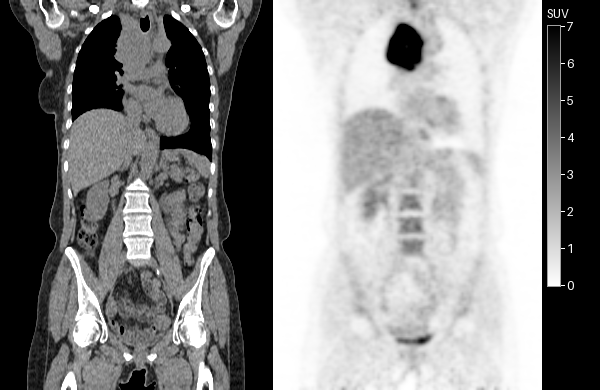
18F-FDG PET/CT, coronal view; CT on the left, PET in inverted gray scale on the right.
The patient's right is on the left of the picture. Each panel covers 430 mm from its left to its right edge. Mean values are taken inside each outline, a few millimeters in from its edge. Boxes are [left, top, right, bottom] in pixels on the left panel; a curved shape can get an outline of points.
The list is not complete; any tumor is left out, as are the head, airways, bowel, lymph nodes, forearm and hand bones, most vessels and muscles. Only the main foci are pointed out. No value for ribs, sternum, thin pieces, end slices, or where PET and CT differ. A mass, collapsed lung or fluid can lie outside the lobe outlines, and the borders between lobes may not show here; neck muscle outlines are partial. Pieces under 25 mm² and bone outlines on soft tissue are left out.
The plane lies in the middle of the trunk.
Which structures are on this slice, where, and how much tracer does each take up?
Anatomy and uptake:
Left adrenal gland: [159, 157, 166, 170]
Right adrenal gland: [119, 165, 125, 170]
Urinary bladder: [124, 334, 161, 346]; peak SUV 6.7 in this picture
Right kidney: [86, 180, 106, 220]; SUVmean 2.8, above the liver
Liver: [68, 109, 144, 194]; SUVmean 2.4
Left lower lobe: [160, 97, 211, 158]; SUVmean 0.4, well below the liver
Right lower lobe: [72, 94, 122, 121]; SUVmean 0.5, well below the liver
Right middle lobe: [72, 79, 122, 98]; SUVmean 0.4, well below the liver
Left upper lobe: [163, 15, 209, 100]; SUVmean 0.4, well below the liver
Right upper lobe: [73, 15, 120, 83]; SUVmean 0.3, well below the liver
Pancreas: [168, 165, 184, 181]; SUVmean 1.9, below the liver
Spleen: [180, 150, 209, 177]; SUVmean 1.6, below the liver
Stomach: [163, 150, 177, 160]; SUVmean 1.9, below the liver
Myocardium: outline 170,96 179,97 183,101 187,112 188,123 180,134 165,134 156,126 156,120 168,129 174,129 182,123 181,111 175,102 168,100; SUVmean 1.4, below the liver
Left atrium: [132, 84, 166, 119]; SUVmean 1.8, below the liver
Right atrium: [126, 99, 141, 115]; SUVmean 1.7, below the liver
Left ventricle: [158, 99, 181, 128]; SUVmean 1.9, below the liver
Aorta: [140, 139, 156, 175] and [152, 39, 169, 51]; SUVmean 1.8, below the liver
Left iliac vein: [147, 257, 156, 267] and [165, 285, 172, 297]
Right iliac vein: outline 121,253 123,253 125,260 120,268 120,273 115,277 111,288 109,288
Inferior vena cava: [126, 109, 141, 134] and [123, 139, 133, 166]; SUVmean 1.7, below the liver
Pulmonary artery: [121, 64, 163, 80]; SUVmean 1.6, below the liver
Left gluteus medius: [208, 259, 226, 331]; SUVmean 0.8
Right gluteus medius: [48, 255, 70, 331]; SUVmean 0.8
Left gluteus minimus: [201, 279, 214, 333]; SUVmean 1.0
Right gluteus minimus: [65, 276, 78, 323]; SUVmean 0.9
Left iliopsoas: outline 151,197 155,199 159,215 172,244 181,276 187,276 197,259 200,264 195,282 183,295 177,295 170,290 156,258 156,247 154,246 156,232 152,228 154,210 150,203 and [193, 354, 200, 366]; SUVmean 1.0
Right iliopsoas: outline 119,201 122,201 122,207 120,208 120,218 123,225 120,232 122,245 120,246 111,282 108,283 108,286 98,299 83,276 79,257 82,257 87,262 95,274 99,273 100,249 109,221 and [77, 352, 83, 365]; SUVmean 0.9
Left ilium and acetabulum: outline 208,247 212,247 214,252 205,268 202,284 200,285 202,321 200,323 198,321 187,321 179,327 176,330 179,342 176,344 173,342 173,326 180,302 182,296 196,282 199,268 201,267 201,259; SUVmean 1.4
Left pubic bone: [148, 352, 155, 361]
Right ilium and acetabulum: outline 66,247 72,247 73,252 76,253 80,262 82,276 90,290 94,292 100,314 106,326 106,338 103,342 100,340 101,332 99,333 92,323 76,320 77,311 79,310 79,285 77,284 77,276 72,262 65,252; SUVmean 1.5
Right pubic bone: [124, 352, 131, 359]
Left clavicle: [181, 4, 189, 12]
Right clavicle: [90, 6, 97, 12]
Left femur: [179, 319, 205, 350] and [196, 360, 212, 389]; SUVmean 0.7
Right femur: [73, 319, 98, 348] and [61, 371, 76, 389]; SUVmean 0.7
Left humerus: [213, 0, 236, 27]; SUVmean 0.7
Right humerus: [39, 0, 62, 27]; SUVmean 0.8
Vertebrae (parts of six levels): [131, 0, 147, 3] and [138, 4, 145, 8] and [126, 178, 148, 188] and [123, 193, 150, 211] and [123, 216, 151, 235] and [124, 238, 151, 258]; SUVmean 3.1 away from the focus
Right ribs: [102, 11, 111, 18] and [85, 28, 92, 33] and [76, 45, 80, 51] and [71, 64, 73, 70] and [67, 84, 71, 93] and [67, 101, 71, 110] and [66, 120, 70, 126] and [63, 139, 68, 147] and [65, 161, 66, 170] and [68, 187, 71, 196]
Left ribs: [171, 11, 179, 20] and [188, 28, 196, 35] and [203, 49, 206, 55] and [207, 66, 211, 74] and [210, 86, 214, 93] and [209, 103, 212, 111] and [210, 118, 214, 126] and [211, 137, 214, 147] and [211, 161, 214, 173] and [208, 187, 211, 196]
Increased uptake in the chest, near the midline, next to the right upper lobe and the pulmonary artery covers [112, 22, 151, 70] (peak above SUV 7, the top of the scale). There is a focus of increased uptake at the edge of the spine (peak SUV 4.5 in this picture), at [137, 2, 143, 8]. At the edge of a vertebra, degenerative change or muscle can take up FDG; infection, inflammation or a tumor can look the same.